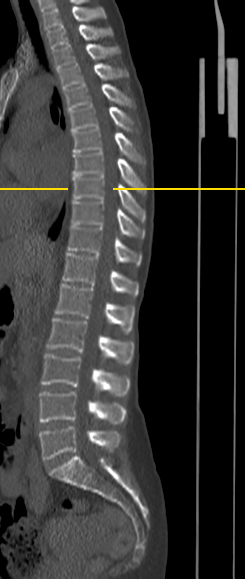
Sagittal CT along the spine; the yellow line, broken over the vertebra, marks the level of the next picture.
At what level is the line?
The slice is at T9.
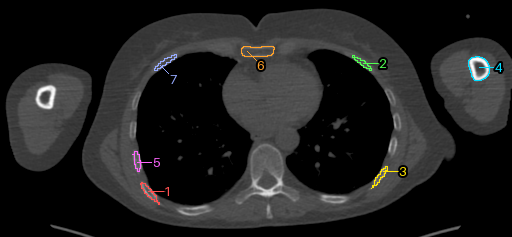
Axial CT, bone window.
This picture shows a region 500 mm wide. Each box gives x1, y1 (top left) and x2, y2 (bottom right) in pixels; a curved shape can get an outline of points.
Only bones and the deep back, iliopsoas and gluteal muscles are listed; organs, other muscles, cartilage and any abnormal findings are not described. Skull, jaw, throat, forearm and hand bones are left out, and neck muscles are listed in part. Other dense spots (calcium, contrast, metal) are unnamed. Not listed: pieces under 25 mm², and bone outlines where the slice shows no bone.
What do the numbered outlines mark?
1: right rib 8
2: left rib 4
3: left rib 8
4: left humerus
5: right rib 7
6: sternum
7: right rib 4
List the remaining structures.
Part of T8: x1=266 y1=206 x2=271 y2=217
T9: x1=235 y1=145 x2=297 y2=204
Left rib 5: x1=385 y1=89 x2=394 y2=104
Left rib 6: x1=394 y1=114 x2=400 y2=130
Left rib 7: x1=389 y1=137 x2=396 y2=154
Left rib 9: x1=319 y1=195 x2=348 y2=202
Right rib 5: x1=132 y1=92 x2=140 y2=108
Right rib 6: x1=129 y1=121 x2=136 y2=137
Right rib 9: x1=177 y1=206 x2=212 y2=214
Right humerus: x1=35 y1=84 x2=56 y2=109
Left paraspinal muscles: x1=274 y1=197 x2=316 y2=214
Right paraspinal muscles: x1=220 y1=197 x2=263 y2=216